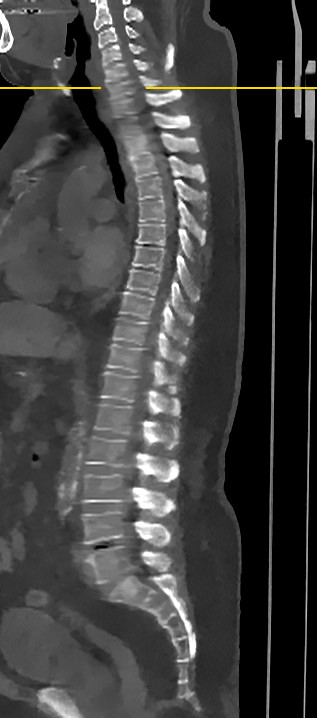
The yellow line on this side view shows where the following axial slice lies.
Level: C6.
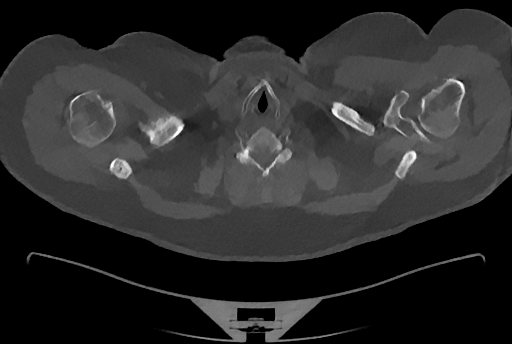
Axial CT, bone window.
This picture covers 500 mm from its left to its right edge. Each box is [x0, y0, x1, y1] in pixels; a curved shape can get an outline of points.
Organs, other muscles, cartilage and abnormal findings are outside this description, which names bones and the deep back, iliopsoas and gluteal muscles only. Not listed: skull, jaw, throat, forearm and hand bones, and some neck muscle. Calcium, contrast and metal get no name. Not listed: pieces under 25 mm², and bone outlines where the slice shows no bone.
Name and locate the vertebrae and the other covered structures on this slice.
C6: [235, 129, 289, 154] and [236, 154, 258, 167] and [275, 157, 289, 165]. The part of C7 is at [279, 149, 292, 156]. Left clavicle: outline 330,99 343,103 362,122 374,126 374,133 365,133 336,116 328,105. Right clavicle at [138, 114, 188, 145]. Left humerus at [419, 77, 466, 137]. Right humerus at [69, 89, 115, 147]. Left scapula at outline 401,91 407,94 401,106 401,116 413,118 432,135 433,141 414,142 412,148 417,159 401,179 394,179 402,155 411,143 397,131 385,128 384,118 394,97. The right scapula is at [110, 157, 132, 179]. Left paraspinal muscles (part): [274, 164, 305, 199]. The right paraspinal muscles (part) are at [226, 166, 257, 197].